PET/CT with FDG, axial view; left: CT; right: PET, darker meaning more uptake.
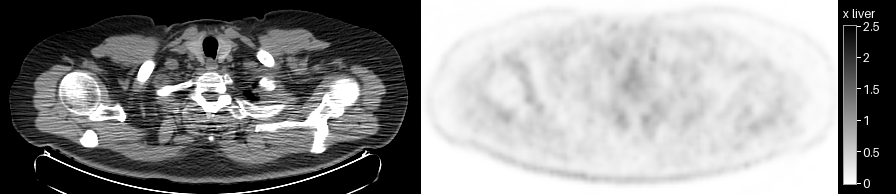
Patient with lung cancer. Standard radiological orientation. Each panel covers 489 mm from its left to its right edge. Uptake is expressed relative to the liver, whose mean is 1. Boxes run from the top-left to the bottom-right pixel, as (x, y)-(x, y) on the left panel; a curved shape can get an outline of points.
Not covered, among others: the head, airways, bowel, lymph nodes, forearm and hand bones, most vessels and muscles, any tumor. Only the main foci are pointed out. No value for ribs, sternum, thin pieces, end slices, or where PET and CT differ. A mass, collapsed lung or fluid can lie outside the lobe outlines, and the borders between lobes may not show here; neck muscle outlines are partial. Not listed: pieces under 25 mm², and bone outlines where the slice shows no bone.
Level of the thoracic inlet.
Structures:
Left upper lobe: (246, 92)-(255, 99)
Left thyroid lobe: (217, 36)-(231, 61)
Right thyroid lobe: (188, 35)-(204, 62)
Left deep back muscles: (215, 112)-(239, 141); mean uptake 0.6 times the liver's
Right deep back muscles: (181, 105)-(205, 138); mean uptake 0.5 times the liver's
Left clavicle: (257, 50)-(273, 65)
Right clavicle: (139, 60)-(153, 81)
Left humerus: (327, 79)-(358, 108); mean uptake 0.3 times the liver's
Right humerus: (60, 72)-(100, 116); mean uptake 0.2 times the liver's
Left scapula: outline (325, 94) (343, 112) (326, 120) (327, 133) (322, 151) (311, 150) (314, 137) (308, 127) (259, 131) (255, 129) (259, 124) (303, 122) (318, 107); mean uptake 0.4 times the liver's
Right scapula: (86, 103)-(124, 121) and (81, 130)-(97, 146); mean uptake 0.3 times the liver's
Vertebrae (parts of two levels): (189, 73)-(226, 113) and (219, 96)-(229, 103) and (229, 106)-(244, 118); mean uptake 0.8 times the liver's
Right rib: (157, 81)-(193, 95)
Left ribs: (227, 78)-(232, 83) and (259, 78)-(274, 90) and (238, 101)-(281, 118)